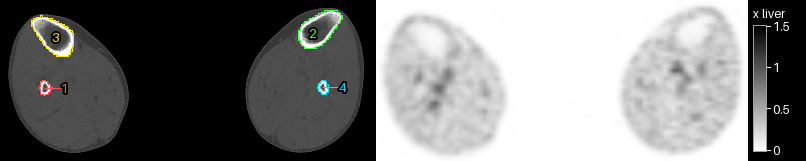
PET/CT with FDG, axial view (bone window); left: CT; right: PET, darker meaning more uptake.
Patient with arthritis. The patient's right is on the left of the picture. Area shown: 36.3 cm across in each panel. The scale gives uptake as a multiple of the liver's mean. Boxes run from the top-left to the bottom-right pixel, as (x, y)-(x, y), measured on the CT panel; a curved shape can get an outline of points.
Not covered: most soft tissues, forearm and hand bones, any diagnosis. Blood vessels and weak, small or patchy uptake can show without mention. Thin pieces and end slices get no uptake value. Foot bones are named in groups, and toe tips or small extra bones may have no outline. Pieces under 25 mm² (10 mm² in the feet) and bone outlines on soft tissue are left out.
The slice passes through the lower legs.
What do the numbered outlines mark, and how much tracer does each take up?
1: right fibula
2: left tibia, about 0.1 x liver
3: right tibia, about 0.1 x liver
4: left fibula